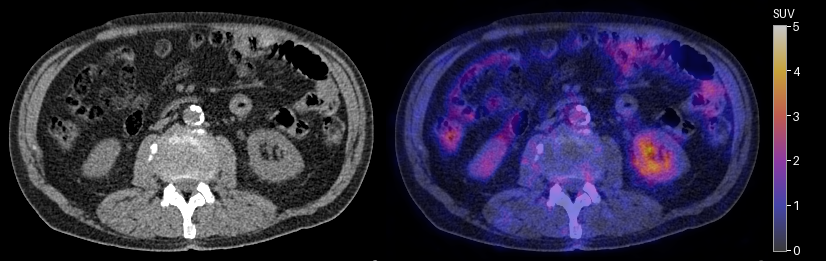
FDG PET/CT, axial view; left: CT; right: fused PET/CT.
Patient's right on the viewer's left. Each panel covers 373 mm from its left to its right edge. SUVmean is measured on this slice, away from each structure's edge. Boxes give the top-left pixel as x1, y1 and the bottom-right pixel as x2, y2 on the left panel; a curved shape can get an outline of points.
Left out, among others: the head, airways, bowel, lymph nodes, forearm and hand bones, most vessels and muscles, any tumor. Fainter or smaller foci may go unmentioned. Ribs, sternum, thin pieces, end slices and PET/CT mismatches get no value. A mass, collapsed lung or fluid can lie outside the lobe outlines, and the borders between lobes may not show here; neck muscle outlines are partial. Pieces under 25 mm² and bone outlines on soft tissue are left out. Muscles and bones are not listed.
Abdominal level.
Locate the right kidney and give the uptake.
At x1=83 y1=139 x2=119 y2=176; mean SUV 1.6.
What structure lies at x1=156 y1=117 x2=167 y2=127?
IVC.
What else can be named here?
Left kidney: x1=246 y1=130 x2=304 y2=181; mean SUV 2.0
Aorta: x1=183 y1=105 x2=204 y2=124; mean SUV 1.7